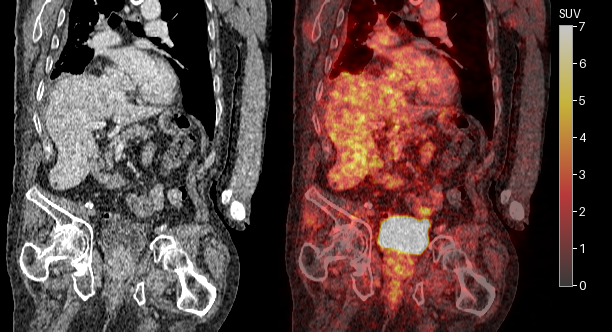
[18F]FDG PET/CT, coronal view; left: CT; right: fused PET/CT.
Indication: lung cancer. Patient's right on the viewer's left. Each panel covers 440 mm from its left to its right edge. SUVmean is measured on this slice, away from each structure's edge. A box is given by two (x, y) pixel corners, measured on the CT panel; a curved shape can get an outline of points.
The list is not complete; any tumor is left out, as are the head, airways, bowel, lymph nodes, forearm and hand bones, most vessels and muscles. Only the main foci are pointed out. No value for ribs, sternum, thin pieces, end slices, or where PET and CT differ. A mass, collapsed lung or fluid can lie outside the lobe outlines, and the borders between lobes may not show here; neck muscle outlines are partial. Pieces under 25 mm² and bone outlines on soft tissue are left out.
The plane lies in the middle of the trunk.
Anatomy and uptake:
Urinary bladder: (103, 221)-(145, 250); peak over SUV 7, where the scale ends
Liver: (45, 75)-(160, 187); SUVmean about 3.3
Right lower lobe: (59, 60)-(86, 70) and (52, 69)-(58, 76)
Right middle lobe: (60, 49)-(91, 63)
Left upper lobe: (159, 0)-(215, 138); SUVmean about 0.4
Right upper lobe: (64, 0)-(122, 53); SUVmean about 0.9
Pancreas: outline (133, 124) (139, 124) (151, 129) (151, 136) (148, 138) (135, 136) (129, 140) (121, 138) (113, 148) (113, 155) (111, 156) (113, 164) (111, 168) (108, 168) (104, 157) (107, 144) (111, 142) (114, 135) (119, 135) (123, 129); SUVmean about 2.4
Stomach: (158, 109)-(188, 134); SUVmean about 1.6
Myocardium: outline (156, 58) (167, 62) (176, 73) (176, 97) (169, 102) (151, 102) (140, 97) (136, 91) (136, 84) (139, 84) (145, 92) (153, 96) (162, 96) (166, 93) (169, 79) (165, 71) (154, 63); SUVmean about 2.0
Left atrium: (109, 45)-(153, 82); SUVmean about 2.9
Right atrium: (106, 68)-(127, 87); SUVmean about 3.8
Left ventricle: (139, 64)-(168, 95); SUVmean about 2.6
Aorta: (141, 0)-(159, 20); SUVmean about 2.2
Left iliac or femoral artery: (161, 223)-(166, 230)
Right iliac or femoral artery: (85, 201)-(92, 207)
Left iliac or femoral vein: (154, 225)-(162, 233)
Right iliac or femoral vein: (87, 208)-(94, 215)
Inferior vena cava: outline (101, 75) (107, 75) (108, 78) (114, 83) (119, 84) (119, 89) (122, 90) (122, 93) (110, 85) (106, 85) (105, 83) (101, 82) (99, 80)
Portal and splenic vein: (84, 120)-(105, 128) and (119, 139)-(125, 145); SUVmean about 2.7
Pulmonary artery: (145, 21)-(171, 44) and (93, 30)-(117, 46); SUVmean about 2.9
Left gluteus maximus: (170, 323)-(190, 331); SUVmean about 0.5
Right gluteus maximus: (34, 298)-(51, 325); SUVmean about 0.7
Right gluteus medius: (20, 210)-(34, 241); SUVmean about 1.9
Right gluteus minimus: (29, 203)-(48, 241); SUVmean about 1.5
Left iliopsoas: (168, 221)-(204, 245); SUVmean about 1.4
Right iliopsoas: (46, 193)-(85, 218); SUVmean about 1.4
Left hip bone: (150, 234)-(176, 262) and (133, 281)-(144, 305); SUVmean about 1.4
Right hip bone: outline (32, 186) (51, 203) (61, 206) (76, 218) (83, 219) (88, 223) (92, 231) (90, 267) (94, 293) (86, 299) (82, 299) (76, 292) (71, 277) (71, 274) (75, 271) (71, 261) (84, 250) (81, 240) (74, 233) (56, 235) (54, 232) (55, 219) (48, 215) (45, 209) (32, 202) (26, 196) (27, 189); SUVmean about 1.6
Left femur: outline (175, 246) (185, 251) (195, 271) (204, 276) (207, 282) (215, 289) (215, 297) (201, 318) (198, 314) (178, 308) (177, 302) (181, 295) (182, 283) (174, 271) (165, 269) (163, 265) (163, 257) (167, 249) (173, 249); SUVmean about 0.8
Right femur: (20, 231)-(74, 280) and (76, 233)-(84, 260); SUVmean about 0.7
Left humerus: (222, 189)-(231, 202)
Right scapula: outline (46, 0) (50, 1) (44, 4) (41, 14) (39, 15) (41, 35) (37, 40) (33, 40) (32, 34) (34, 24) (37, 15); SUVmean about 1.4
Vertebra: (130, 0)-(143, 5)
Right ribs: (58, 8)-(63, 25) and (51, 36)-(57, 48) and (46, 56)-(51, 70) and (36, 81)-(43, 98) and (34, 113)-(39, 130) and (43, 143)-(47, 147)
Left ribs: (205, 0)-(210, 10) and (208, 21)-(213, 38) and (210, 49)-(214, 65) and (213, 77)-(218, 89) and (216, 99)-(221, 123)
Further areas of uptake in the abdomen or pelvis: (142, 208)-(149, 213); peak SUV 5.9 in this picture.